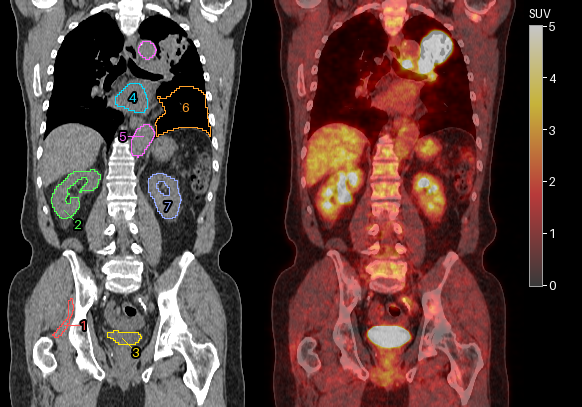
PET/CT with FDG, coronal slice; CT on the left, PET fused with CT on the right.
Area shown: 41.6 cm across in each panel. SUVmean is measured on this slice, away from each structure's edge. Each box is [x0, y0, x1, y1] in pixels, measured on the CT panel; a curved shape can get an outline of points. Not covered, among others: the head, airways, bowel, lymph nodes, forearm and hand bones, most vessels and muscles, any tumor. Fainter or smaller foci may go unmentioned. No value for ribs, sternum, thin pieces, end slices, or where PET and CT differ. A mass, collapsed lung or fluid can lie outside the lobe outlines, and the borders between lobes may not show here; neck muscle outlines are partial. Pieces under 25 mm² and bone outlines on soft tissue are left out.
The plane lies in the middle of the trunk.
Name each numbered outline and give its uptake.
1: right gluteus minimus
2: right kidney, SUVmean 3.7
3: urinary bladder, peak above SUV 5, the top of the scale
4: left atrium, SUVmean 2.0
5: aorta, SUVmean 2.0
6: left lower lobe, SUVmean 0.7
7: left kidney, SUVmean 3.0
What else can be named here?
Liver: [42, 124, 102, 187]; SUVmean 3.0
Right lower lobe: [44, 79, 122, 143]; SUVmean 0.7
Left upper lobe: [157, 41, 203, 97] and [139, 15, 183, 40]; SUVmean 0.8
Right upper lobe: [54, 13, 122, 83]; SUVmean 0.5
Pancreas: [180, 173, 184, 175]
Stomach: [151, 137, 177, 160]; SUVmean 2.7
Portal and splenic vein: [175, 165, 177, 168]
Pulmonary artery: [147, 62, 163, 72]
Right gluteus maximus: [27, 317, 31, 329]
Left gluteus medius: [185, 261, 222, 338]; SUVmean 1.1
Right gluteus medius: [29, 255, 69, 338]; SUVmean 0.9
Left gluteus minimus: outline 179,293 184,293 189,314 205,336 203,340 199,340 185,322 178,308; SUVmean 1.0
Left psoas: [137, 189, 160, 262]; SUVmean 1.0
Left iliopsoas: [159, 264, 177, 290]; SUVmean 0.8
Right psoas: [86, 186, 105, 247]; SUVmean 1.0
Left ilium and acetabulum: outline 186,251 189,251 193,258 189,264 189,269 177,287 177,295 175,296 179,316 186,324 186,331 179,331 171,335 168,338 168,342 172,347 170,349 171,353 154,359 157,332 161,322 161,313 159,312 157,300 159,299 159,294 166,293 178,280 182,269 180,263; SUVmean 1.2
Left inferior pubic (ischiopubic) ramus and ischium: [142, 368, 150, 382]
Right ilium, acetabulum and ischium: outline 65,249 72,251 81,277 88,278 92,301 84,316 95,363 104,373 102,380 98,380 88,368 80,367 76,361 78,353 68,338 68,330 75,314 76,291 70,263 63,254; SUVmean 1.1
Sacrum: [105, 281, 136, 292] and [91, 283, 95, 293]; SUVmean 1.5
Left femur: [168, 330, 218, 404]; SUVmean 0.9
Right femur: [33, 338, 56, 376]; SUVmean 0.6
Left humerus: [200, 0, 230, 14]; SUVmean 0.8
Right humerus: [31, 0, 56, 8]; SUVmean 0.7
Left scapula: [201, 9, 216, 22]; SUVmean 2.0
Right scapula: [33, 64, 41, 97]; SUVmean 1.4
Vertebrae (parts of 12 levels): [121, 0, 141, 3] and [118, 2, 141, 16] and [120, 17, 138, 29] and [125, 30, 130, 33] and [115, 137, 126, 142] and [110, 143, 131, 158] and [106, 161, 134, 177] and [107, 182, 136, 198] and [107, 203, 135, 218] and [105, 223, 114, 233] and [128, 223, 136, 232] and [101, 242, 114, 254] and [131, 244, 141, 252] and [125, 255, 131, 258] and [103, 261, 142, 280]; SUVmean 2.7
Right ribs: [90, 4, 115, 14] and [115, 13, 117, 18] and [68, 23, 77, 29] and [57, 36, 62, 42] and [51, 51, 55, 57] and [48, 66, 53, 74] and [46, 83, 51, 91] and [42, 101, 48, 110] and [40, 122, 45, 134] and [37, 146, 41, 158] and [37, 176, 41, 187] and [43, 206, 46, 213]
Left ribs: outline 146,4 153,4 154,6 158,6 161,9 165,9 168,13 168,16 165,16 164,14 162,14 158,10 155,10 154,8 146,8 and [180, 24, 188, 29] and [193, 41, 198, 46] and [200, 56, 203, 63] and [204, 73, 208, 82] and [206, 92, 210, 100] and [209, 114, 213, 127] and [212, 139, 216, 149] and [213, 161, 217, 170] and [208, 193, 211, 200]
On PET there is increased uptake at [154, 178, 164, 187], [164, 186, 172, 192] and [165, 204, 167, 207], in or next to the left kidney (brightest of these: peak above SUV 5, the top of the scale). Increased uptake in or close to the right kidney lies at [59, 201, 67, 209], [60, 188, 67, 196] and [73, 173, 92, 202]; highest among them: peak above SUV 5, the top of the scale.
Increased uptake in the left lung field, in or next to the left upper lobe covers [154, 30, 187, 74] (peak above SUV 5, the top of the scale). There is a focus of increased uptake in the chest, left of the midline, next to the pulmonary artery and the aorta (peak above SUV 5, the top of the scale), at [137, 60, 147, 68]. There is a focus of increased uptake in the chest, left of the midline, next to the left upper lobe (peak SUV 4.8 in this picture), at [167, 73, 169, 76].